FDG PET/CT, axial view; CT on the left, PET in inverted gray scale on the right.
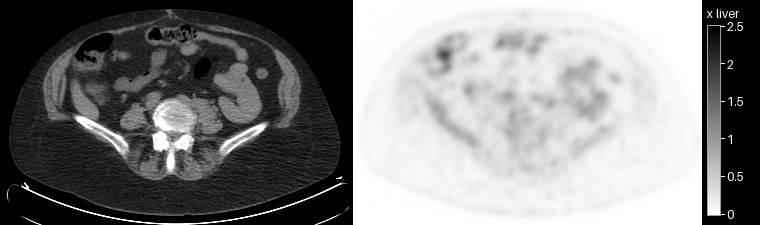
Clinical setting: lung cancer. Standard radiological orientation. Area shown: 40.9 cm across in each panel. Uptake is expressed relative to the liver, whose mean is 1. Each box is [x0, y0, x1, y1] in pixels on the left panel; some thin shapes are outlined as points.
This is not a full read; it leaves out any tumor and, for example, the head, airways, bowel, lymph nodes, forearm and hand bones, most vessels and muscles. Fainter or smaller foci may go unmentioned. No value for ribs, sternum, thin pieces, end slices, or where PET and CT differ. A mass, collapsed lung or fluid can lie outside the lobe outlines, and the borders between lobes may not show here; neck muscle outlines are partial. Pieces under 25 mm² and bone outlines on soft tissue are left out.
Lower abdomen, at the iliac crests.
Structures:
- Liver: [73, 85, 97, 118]; mean uptake on this slice 0.8 times the whole liver's mean
- Left iliac artery: [193, 98, 203, 106]
- Right iliac artery: [147, 92, 160, 100]
- Left iliac vein: [177, 95, 194, 108]
- Right common iliac vein: [146, 100, 156, 109]
- Left deep back muscles: [177, 151, 219, 179]; mean uptake 0.3 times the liver's
- Right deep back muscles: [127, 145, 164, 178]; mean uptake 0.3 times the liver's
- Right gluteus medius: [92, 133, 109, 144]
- Left psoas: [197, 105, 220, 132]; mean uptake 0.4 times the liver's
- Right psoas: [121, 106, 145, 128]; mean uptake 0.4 times the liver's
- Left ilium: outline 260,124 265,124 260,132 241,142 226,154 220,152 227,140
- Right ilium: outline 75,116 84,117 121,137 127,145 127,151 123,154 119,152 108,139 84,126
- Vertebrae (parts of two levels): [153, 102, 183, 129] and [181, 129, 193, 150] and [153, 132, 165, 149] and [159, 139, 167, 149] and [176, 140, 186, 149] and [169, 151, 172, 157] and [167, 157, 173, 166]